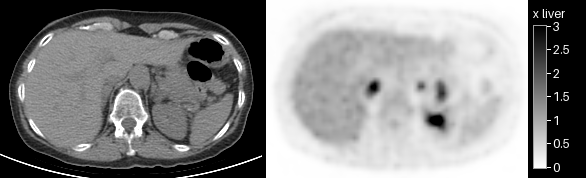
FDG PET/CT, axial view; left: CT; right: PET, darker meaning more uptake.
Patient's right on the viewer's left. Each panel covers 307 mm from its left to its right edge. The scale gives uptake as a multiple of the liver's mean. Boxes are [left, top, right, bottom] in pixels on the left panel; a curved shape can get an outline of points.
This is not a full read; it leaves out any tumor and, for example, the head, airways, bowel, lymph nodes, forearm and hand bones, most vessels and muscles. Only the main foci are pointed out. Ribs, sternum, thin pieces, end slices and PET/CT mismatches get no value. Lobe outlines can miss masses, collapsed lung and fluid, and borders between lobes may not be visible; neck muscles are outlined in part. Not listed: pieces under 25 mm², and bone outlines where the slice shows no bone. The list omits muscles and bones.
The slice passes through the abdomen.
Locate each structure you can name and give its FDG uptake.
[{"structure": "left adrenal", "location": "[151, 88, 161, 102]"}, {"structure": "right adrenal", "location": "[102, 85, 111, 105]", "uptake": "overlapped by the focus"}, {"structure": "left kidney", "location": "[152, 103, 186, 137]", "uptake": "about 2.1 x liver"}, {"structure": "liver", "location": "[25, 31, 192, 144]", "uptake": "here 1.0 times the whole liver's mean"}, {"structure": "pancreas", "location": "[171, 90, 197, 108]"}, {"structure": "spleen", "location": "[189, 95, 232, 144]", "uptake": "about 0.7 x liver"}, {"structure": "stomach with its contents", "location": "[187, 37, 228, 67] and [160, 71, 192, 95]", "uptake": "about 0.3 x liver; within 1 cm of its outline or inside it: up to 2.5 x liver"}, {"structure": "aorta", "location": "[129, 67, 150, 87]", "uptake": "about 0.7 x liver"}, {"structure": "IVC", "location": "[105, 72, 123, 85]"}]
On PET there is increased uptake at [161, 114, 178, 127], in or next to the left kidney (peak above the display maximum of 3 x liver).
Focal uptake at the edge of the right adrenal, at [102, 81, 111, 93]: peak above the display maximum of 3 x liver. There is a focus of increased uptake over the pancreas (up to 2.5 x liver), at [173, 86, 178, 97].